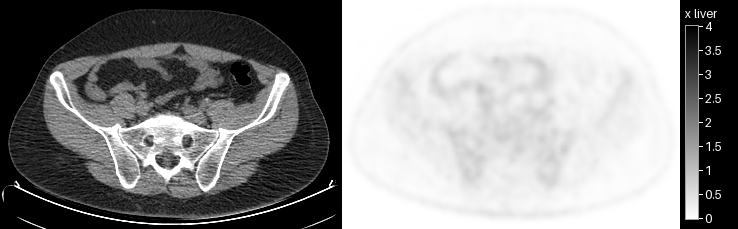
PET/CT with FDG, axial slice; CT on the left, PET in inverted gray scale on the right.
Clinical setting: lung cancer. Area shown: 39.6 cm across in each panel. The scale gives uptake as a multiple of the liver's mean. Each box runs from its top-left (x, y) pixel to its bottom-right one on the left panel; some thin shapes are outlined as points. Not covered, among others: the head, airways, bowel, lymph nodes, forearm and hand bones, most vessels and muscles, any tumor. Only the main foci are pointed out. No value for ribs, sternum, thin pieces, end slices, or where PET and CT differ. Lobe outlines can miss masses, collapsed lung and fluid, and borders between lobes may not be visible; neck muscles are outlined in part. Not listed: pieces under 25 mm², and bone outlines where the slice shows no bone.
Pelvic level.
Anatomy and uptake:
Left iliac artery: (200, 98) to (210, 107)
Right iliac artery: (139, 92) to (147, 99)
Left iliac vein: (183, 104) to (205, 123); mean uptake 0.7 times the liver's
Right iliac vein: (136, 101) to (148, 115)
Left deep back muscles: (171, 172) to (195, 196); mean uptake 0.2 times the liver's
Right deep back muscles: (139, 168) to (161, 192); mean uptake 0.2 times the liver's
Left gluteus maximus: (220, 164) to (254, 188); mean uptake 0.2 times the liver's
Right gluteus maximus: (86, 163) to (115, 185); mean uptake 0.2 times the liver's
Left gluteus medius: (226, 96) to (296, 166); mean uptake 0.2 times the liver's
Right gluteus medius: (44, 98) to (110, 164); mean uptake 0.3 times the liver's
Left iliopsoas: (206, 86) to (271, 127); mean uptake 0.2 times the liver's
Right iliopsoas: (71, 90) to (134, 125); mean uptake 0.3 times the liver's
Left ilium: outline (279, 73) (286, 74) (289, 80) (274, 112) (265, 121) (239, 132) (231, 139) (216, 181) (204, 191) (196, 180) (199, 161) (217, 142) (220, 129) (239, 129) (261, 114); mean uptake 0.6 times the liver's
Right ilium: outline (54, 72) (62, 75) (71, 102) (83, 115) (102, 127) (118, 126) (117, 135) (135, 157) (139, 170) (139, 177) (132, 187) (126, 188) (122, 185) (104, 137) (59, 100) (50, 81); mean uptake 0.6 times the liver's
Sacrum: (118, 115) to (218, 181); mean uptake 0.6 times the liver's